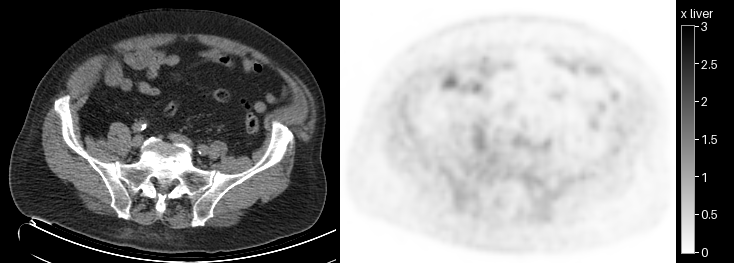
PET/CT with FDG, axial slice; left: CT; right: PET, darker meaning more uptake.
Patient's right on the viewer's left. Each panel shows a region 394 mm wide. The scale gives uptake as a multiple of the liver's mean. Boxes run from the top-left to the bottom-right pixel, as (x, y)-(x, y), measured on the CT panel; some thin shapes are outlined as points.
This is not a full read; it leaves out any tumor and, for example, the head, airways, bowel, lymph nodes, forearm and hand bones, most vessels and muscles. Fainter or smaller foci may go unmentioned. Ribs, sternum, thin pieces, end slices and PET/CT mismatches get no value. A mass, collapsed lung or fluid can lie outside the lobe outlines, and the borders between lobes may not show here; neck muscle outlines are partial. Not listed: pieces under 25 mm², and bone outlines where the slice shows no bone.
Pelvis.
Anatomy and uptake:
- Left iliac artery: (197, 145)-(207, 154)
- Right iliac artery: (133, 121)-(146, 131)
- Left iliac vein: (169, 133)-(191, 145)
- Right iliac vein: (132, 135)-(142, 147)
- Left deep back muscles: (166, 202)-(189, 227); mean uptake 0.4 times the liver's
- Right deep back muscles: (132, 199)-(154, 223); mean uptake 0.5 times the liver's
- Left gluteus maximus: (214, 215)-(238, 225)
- Right gluteus maximus: (81, 198)-(110, 214)
- Left gluteus medius: (219, 160)-(290, 212); mean uptake 0.3 times the liver's
- Right gluteus medius: (43, 135)-(108, 200); mean uptake 0.4 times the liver's
- Right gluteus minimus: (54, 117)-(59, 132)
- Left iliopsoas: (207, 137)-(269, 172); mean uptake 0.3 times the liver's
- Right iliopsoas: (75, 124)-(130, 161); mean uptake 0.5 times the liver's
- Left ilium: outline (274, 123) (286, 127) (292, 135) (280, 160) (228, 189) (215, 203) (212, 215) (202, 225) (193, 226) (194, 205) (211, 188) (215, 175) (239, 174) (260, 162) (270, 147); mean uptake 0.6 times the liver's
- Right ilium: outline (63, 97) (68, 97) (72, 133) (79, 146) (100, 162) (114, 164) (115, 174) (130, 200) (127, 218) (120, 217) (111, 205) (112, 197) (101, 175) (66, 142) (61, 118) (55, 109) (55, 102); mean uptake 0.7 times the liver's
- Sacrum: (116, 152)-(213, 209); mean uptake 0.7 times the liver's